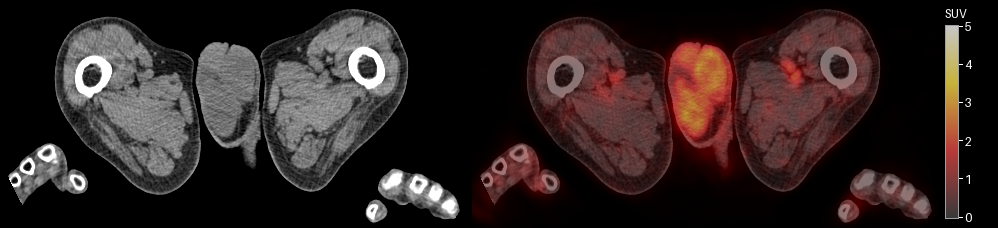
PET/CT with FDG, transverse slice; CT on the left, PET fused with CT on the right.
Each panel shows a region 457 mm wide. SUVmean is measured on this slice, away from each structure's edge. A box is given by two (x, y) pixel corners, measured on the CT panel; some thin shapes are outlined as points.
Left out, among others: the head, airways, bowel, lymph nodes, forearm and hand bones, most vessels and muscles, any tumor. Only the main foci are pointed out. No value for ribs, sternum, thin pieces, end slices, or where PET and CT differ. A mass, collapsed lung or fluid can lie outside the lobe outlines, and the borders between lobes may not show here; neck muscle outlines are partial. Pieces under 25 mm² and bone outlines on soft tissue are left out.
Level of the upper thighs, below the pelvic bones.
Structures:
Left femur: (349, 46)-(384, 89); SUVmean 0.3
Right femur: (75, 55)-(111, 97); SUVmean 0.3